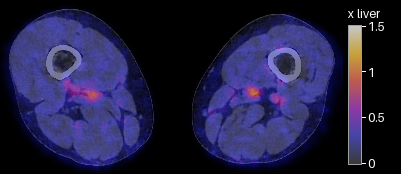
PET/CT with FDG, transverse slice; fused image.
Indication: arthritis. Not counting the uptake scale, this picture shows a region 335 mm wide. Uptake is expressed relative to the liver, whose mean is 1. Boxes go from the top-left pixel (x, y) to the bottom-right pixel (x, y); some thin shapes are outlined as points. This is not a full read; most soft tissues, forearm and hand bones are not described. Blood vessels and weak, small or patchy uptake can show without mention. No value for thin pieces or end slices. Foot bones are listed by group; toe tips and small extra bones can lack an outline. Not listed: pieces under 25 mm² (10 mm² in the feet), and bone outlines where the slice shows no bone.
Thigh level.
[{"structure": "left femur", "location": "(268, 47) to (301, 81)", "uptake": "mean uptake 0.1 times the liver's"}, {"structure": "right femur", "location": "(45, 44) to (81, 80)", "uptake": "mean uptake 0.1 times the liver's"}]